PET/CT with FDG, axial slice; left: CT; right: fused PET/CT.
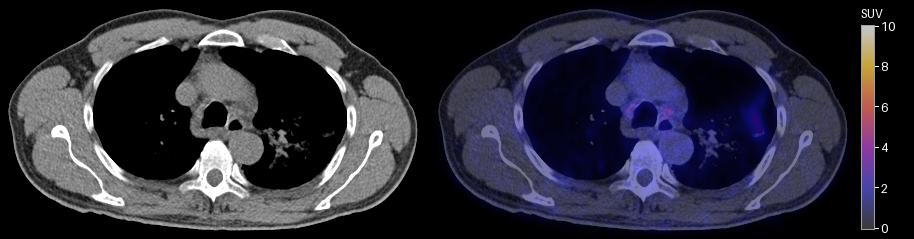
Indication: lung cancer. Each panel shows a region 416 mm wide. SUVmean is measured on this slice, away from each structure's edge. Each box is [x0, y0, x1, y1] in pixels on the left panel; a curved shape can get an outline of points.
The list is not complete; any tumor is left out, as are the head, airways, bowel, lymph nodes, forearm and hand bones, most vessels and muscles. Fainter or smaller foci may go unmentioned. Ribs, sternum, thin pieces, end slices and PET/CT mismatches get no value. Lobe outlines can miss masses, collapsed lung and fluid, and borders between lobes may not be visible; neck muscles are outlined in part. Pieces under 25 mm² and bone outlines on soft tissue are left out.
Thoracic level.
Structures:
Left upper lobe: outline 227,48 256,54 280,51 320,66 335,83 344,112 345,125 340,137 329,110 336,97 331,88 301,92 262,116 256,124 256,117 261,112 259,90 246,73 228,64 224,56; SUVmean 0.3
Right upper lobe: [94, 46, 206, 179]; SUVmean 0.5
Aorta: [201, 65, 247, 99] and [230, 131, 263, 164]; SUVmean 1.6
Left deep back muscles: [217, 194, 253, 213]; SUVmean 0.7
Right deep back muscles: [171, 191, 207, 212]; SUVmean 0.6
Left scapula: outline 375,131 382,133 380,143 371,149 366,161 352,178 330,198 329,206 318,209 317,206 339,188 362,163 368,150 370,136
Right scapula: outline 57,125 67,130 74,157 97,176 107,193 121,198 122,204 109,203 93,196 101,190 99,182 89,170 72,159 67,141 52,135 52,129; SUVmean 1.0
Sternum: [200, 29, 243, 46]
Vertebrae (parts of two levels): [213, 142, 226, 150] and outline 211,142 229,154 229,178 246,190 247,196 242,198 227,190 213,199 201,189 184,192 179,189 182,183 201,175 201,154; SUVmean 1.5
Right ribs: [134, 39, 167, 52] and [94, 63, 110, 87] and [85, 105, 92, 132] and [96, 146, 127, 181] and [190, 162, 198, 173]
Left ribs: [276, 40, 296, 55] and [327, 68, 344, 92] and [347, 108, 355, 136] and [319, 148, 344, 186] and [232, 165, 246, 184]